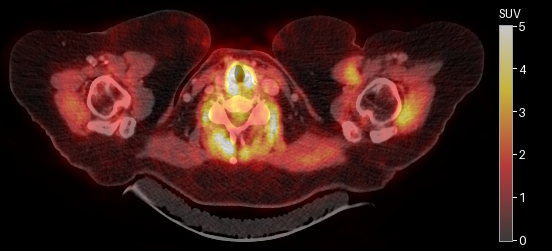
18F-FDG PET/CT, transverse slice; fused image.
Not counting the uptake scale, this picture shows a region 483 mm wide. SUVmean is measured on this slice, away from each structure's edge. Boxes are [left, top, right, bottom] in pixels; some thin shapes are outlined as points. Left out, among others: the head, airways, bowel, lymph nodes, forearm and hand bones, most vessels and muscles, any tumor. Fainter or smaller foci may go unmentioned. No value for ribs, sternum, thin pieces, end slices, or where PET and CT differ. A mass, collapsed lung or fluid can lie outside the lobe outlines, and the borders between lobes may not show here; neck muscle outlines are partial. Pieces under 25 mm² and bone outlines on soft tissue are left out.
Level of the middle cervical spine.
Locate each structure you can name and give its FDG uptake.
On this slice:
- Right thyroid lobe: [215, 75, 222, 90]
- Left clavicle: [342, 122, 359, 140]
- Right clavicle: [119, 117, 135, 136]; SUVmean 0.8
- Left humerus: [356, 78, 400, 126]; SUVmean 0.9
- Right humerus: [87, 75, 129, 119]; SUVmean 1.3
- Left scapula: [370, 124, 395, 142]
- Right scapula: [88, 113, 125, 135]; SUVmean 1.1
- Cervical vertebrae (parts of two levels): [218, 94, 263, 112] and [210, 105, 225, 116] and [229, 105, 268, 132] and [209, 111, 236, 142] and [249, 116, 268, 124]; SUVmean 3.0
Focal uptake in the middle of the neck, right of the midline, beside the spine, at [215, 133, 233, 154]: peak above SUV 5, the top of the scale. There is a focus of increased uptake in the middle of the neck, near the midline, in front of the spine (peak above SUV 5, the top of the scale), at [244, 70, 253, 88]. There is a focus of increased uptake in the middle of the neck, near the midline, next to the spine (peak above SUV 5, the top of the scale), at [228, 67, 237, 95]. A focus of increased uptake lies in the middle of the neck, left of the midline, beside the spine, at [270, 113, 276, 137]; peak above SUV 5, the top of the scale.